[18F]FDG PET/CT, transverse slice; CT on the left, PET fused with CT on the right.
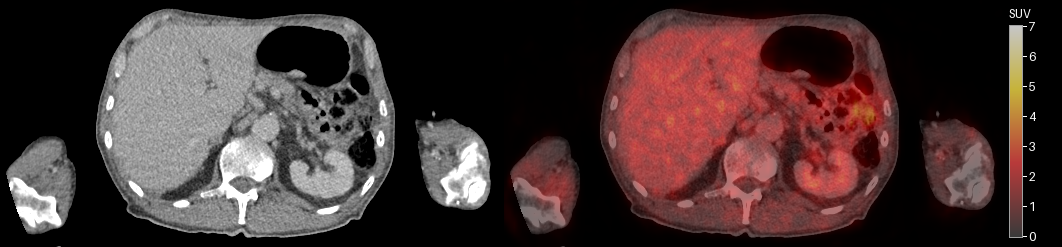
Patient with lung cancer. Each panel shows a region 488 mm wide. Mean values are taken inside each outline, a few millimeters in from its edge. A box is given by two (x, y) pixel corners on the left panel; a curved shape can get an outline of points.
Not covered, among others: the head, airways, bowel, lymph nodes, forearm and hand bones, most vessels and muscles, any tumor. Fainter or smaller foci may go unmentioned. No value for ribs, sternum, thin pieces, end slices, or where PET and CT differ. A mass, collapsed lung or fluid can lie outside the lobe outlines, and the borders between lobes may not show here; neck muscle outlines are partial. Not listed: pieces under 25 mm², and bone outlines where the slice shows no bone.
The slice passes through the abdomen.
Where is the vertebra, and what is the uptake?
Outline (231, 142) (239, 142) (244, 152) (271, 162) (271, 172) (267, 177) (255, 180) (241, 174) (227, 181) (243, 195) (251, 190) (256, 193) (256, 198) (249, 198) (245, 204) (243, 223) (238, 223) (240, 204) (234, 195) (228, 197) (225, 192) (201, 195) (216, 190) (223, 183) (220, 155); SUVmean 1.6.
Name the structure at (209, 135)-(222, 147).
Right adrenal gland.
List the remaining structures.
Right ribs: (107, 96)-(113, 109) and (104, 132)-(111, 146) and (129, 181)-(142, 195) and (174, 201)-(188, 206)
Pancreas: (254, 72)-(294, 111); SUVmean 1.6, below the liver
Aorta: (252, 115)-(279, 140); SUVmean 1.6, below the liver
Left ribs: (380, 101)-(385, 114) and (377, 132)-(384, 144) and (361, 176)-(373, 194) and (318, 205)-(339, 212)
Right humerus: (9, 178)-(60, 225); SUVmean 0.6
Right psoas: (214, 172)-(217, 180)
Left deep back muscles: (249, 199)-(314, 231); SUVmean 1.1
Stomach: (255, 25)-(351, 86); SUVmean 0.4, well below the liver
Left kidney: (289, 150)-(353, 197); SUVmean 2.2, similar to the liver
Right deep back muscles: (172, 201)-(236, 224); SUVmean 1.0
Inferior vena cava: (206, 115)-(231, 138); SUVmean 1.9, similar to the liver
Portal and splenic vein: (269, 87)-(279, 98)
Left humerus: (441, 149)-(485, 203); SUVmean 0.3
Liver: (114, 25)-(273, 189); SUVmean 2.1